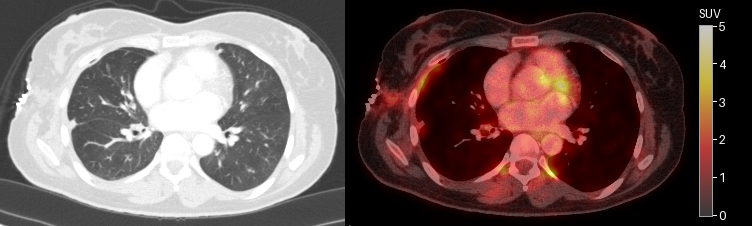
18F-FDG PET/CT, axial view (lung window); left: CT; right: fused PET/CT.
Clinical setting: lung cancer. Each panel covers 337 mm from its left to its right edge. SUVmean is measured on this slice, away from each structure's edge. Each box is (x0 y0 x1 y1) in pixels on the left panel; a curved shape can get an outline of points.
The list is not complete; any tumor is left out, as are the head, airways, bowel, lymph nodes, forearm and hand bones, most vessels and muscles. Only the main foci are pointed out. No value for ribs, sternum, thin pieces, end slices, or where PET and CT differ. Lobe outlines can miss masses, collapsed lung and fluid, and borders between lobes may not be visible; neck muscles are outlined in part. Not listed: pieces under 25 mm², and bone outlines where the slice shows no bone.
Thoracic level.
The lower lobe of the left lung is at (199 116 289 190) and (219 125 230 133), mean SUV 0.6. Lower lobe of the right lung (71 119 163 179) and (141 119 147 125): mean SUV 0.6. The middle lobe of the right lung is at (67 46 153 124), mean SUV 0.6. Upper lobe of the left lung, (216 43 289 127), mean SUV 0.5. Heart muscle (196 72 230 104): mean SUV 3.6. Left atrium, (153 94 217 128), mean SUV 1.8. Right atrium, (134 63 163 107), mean SUV 1.7. The left ventricle is at (193 83 204 96). Right ventricle (165 48 220 76): mean SUV 1.9. The aorta is at (164 74 190 99) and (193 134 213 155), mean SUV 1.9. Left paraspinal muscles (181 177 218 201): mean SUV 1.0. The right paraspinal muscles are at (133 176 170 196), mean SUV 1.3. The left scapula is at (290 155 303 169). Right scapula: (38 140 58 164). Sternum: (163 36 189 46). The vertebrae (parts of two levels) are at (161 134 189 173) and (162 172 189 184). Right ribs: (81 49 101 64) and (61 89 67 105) and (61 126 67 144) and (127 154 159 181) and (74 162 92 184). Left ribs: (250 46 270 64) and (287 92 294 110) and (285 136 294 156) and (190 157 203 175) and (248 179 274 198).